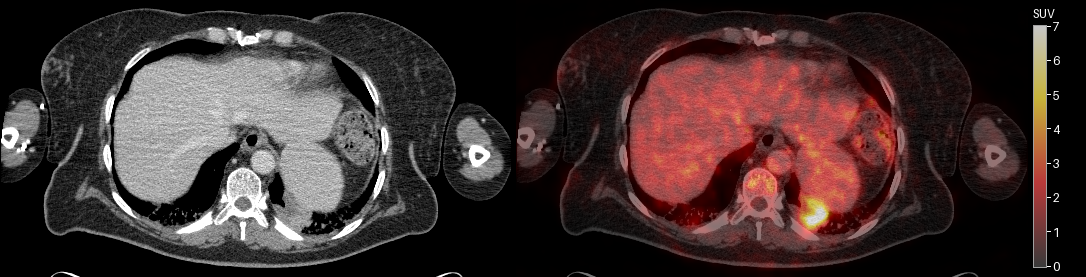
18F-FDG PET/CT, axial slice; CT on the left, PET fused with CT on the right.
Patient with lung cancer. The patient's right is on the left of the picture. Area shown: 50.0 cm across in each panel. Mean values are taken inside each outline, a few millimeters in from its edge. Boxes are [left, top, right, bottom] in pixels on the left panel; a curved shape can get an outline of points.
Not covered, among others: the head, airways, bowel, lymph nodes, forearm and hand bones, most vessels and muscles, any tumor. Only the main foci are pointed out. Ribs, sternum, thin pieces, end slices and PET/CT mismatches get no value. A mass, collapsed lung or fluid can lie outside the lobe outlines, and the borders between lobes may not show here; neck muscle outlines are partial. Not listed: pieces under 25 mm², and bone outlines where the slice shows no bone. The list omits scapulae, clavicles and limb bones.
Lower chest and upper abdomen.
Anatomy and uptake:
Liver: [114, 57, 340, 202]; SUVmean 2.0
Left lower lobe: outline 377,171 373,190 359,212 342,227 313,235 318,228 317,216 356,200 371,184 and [269, 174, 282, 202] and [363, 97, 373, 110]
Right lower lobe: outline 235,143 236,152 223,165 213,201 193,221 181,224 185,215 174,210 169,215 172,225 161,224 137,212 124,201 118,190 114,174 123,190 140,202 155,206 174,203 191,192 204,163; SUVmean 0.8
Right middle lobe: outline 181,40 216,43 220,47 211,51 169,51 144,62 131,74 120,95 132,66 149,52
Left upper lobe: outline 334,59 344,63 359,77 371,99 365,96 361,98 349,88 341,78
Spleen: [281, 143, 344, 210]; SUVmean 2.5
Stomach: [283, 143, 294, 152]
Myocardium: [308, 65, 323, 85]
Right ventricle: [263, 60, 303, 84]
Aorta: [251, 149, 274, 173]; SUVmean 2.0
Inferior vena cava: [208, 128, 233, 147]; SUVmean 1.9
Left deep back muscles: [246, 222, 287, 249]; SUVmean 0.8
Right deep back muscles: [194, 220, 239, 241]; SUVmean 0.7
Vertebrae (parts of two levels): [214, 168, 268, 227] and [240, 222, 245, 238]; SUVmean 2.8
Right ribs: [126, 48, 150, 68] and [106, 96, 114, 119] and [103, 145, 111, 168] and [112, 191, 134, 216] and outline 223,194 226,202 212,222 191,232 177,232 214,211
Left ribs: [363, 74, 377, 102] and [381, 126, 387, 152] and [374, 171, 384, 196] and [259, 196, 267, 211] and [273, 218, 302, 239] and [332, 219, 362, 238]
A focus of increased uptake lies in the chest, left of the midline, next to the left upper lobe, at [353, 100, 357, 105]; peak SUV 3.4 in this picture.
There is also increased uptake at [285, 198, 312, 228] (peak above SUV 7, the top of the scale).